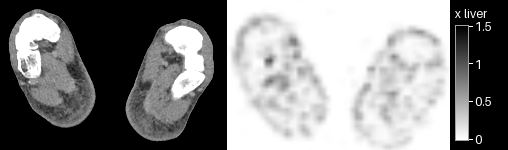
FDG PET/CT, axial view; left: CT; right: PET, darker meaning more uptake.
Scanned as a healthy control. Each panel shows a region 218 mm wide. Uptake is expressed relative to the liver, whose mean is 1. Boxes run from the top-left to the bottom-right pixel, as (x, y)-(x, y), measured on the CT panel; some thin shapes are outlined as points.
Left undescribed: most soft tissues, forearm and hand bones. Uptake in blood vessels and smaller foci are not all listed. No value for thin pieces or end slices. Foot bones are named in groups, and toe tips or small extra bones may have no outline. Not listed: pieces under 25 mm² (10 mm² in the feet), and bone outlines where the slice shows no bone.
The slice passes through the ankles or feet.
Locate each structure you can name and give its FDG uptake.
The left tarsal bones are at (163, 26)-(204, 99), mean uptake 0.2 times the liver's. Right tarsal bones, (15, 14)-(59, 77), mean uptake 0.1 times the liver's.